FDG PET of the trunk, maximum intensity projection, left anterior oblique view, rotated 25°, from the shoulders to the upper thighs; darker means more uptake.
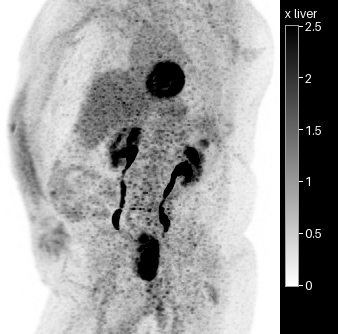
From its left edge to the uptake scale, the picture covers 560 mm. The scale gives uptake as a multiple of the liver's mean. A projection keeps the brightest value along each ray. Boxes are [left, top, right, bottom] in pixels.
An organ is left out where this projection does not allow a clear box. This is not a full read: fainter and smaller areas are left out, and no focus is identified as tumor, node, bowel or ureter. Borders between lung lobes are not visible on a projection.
Heart [120, 55, 186, 101]: peak above 2.5 times the liver's mean, the top of the scale. Liver [76, 66, 167, 155]: projected value about 1.4 x the liver's mean. Spleen, [178, 98, 221, 148], projected value about 1.1 x the liver's mean. The right kidney is at [104, 120, 146, 173], peak above 2.5 times the liver's mean, the top of the scale. Left kidney [172, 140, 207, 189]: peak above 2.5 times the liver's mean, the top of the scale.
A focus of increased uptake lies in or next to an arm or hand, at [136, 232, 149, 243]; peak above 2.5 times the liver's mean, the top of the scale. A focus of increased uptake lies in or next to an arm or hand, at [136, 244, 145, 255]; peak above 2.5 times the liver's mean, the top of the scale.
Further increased uptake at [119, 179, 126, 208] and [111, 208, 123, 230] (brightest of these: peak above 2.5 times the liver's mean, the top of the scale) lies outside the named organs, though on this projection it may overlap them. There is also increased uptake at [158, 165, 187, 211] on this projection (peak above 2.5 times the liver's mean, the top of the scale).